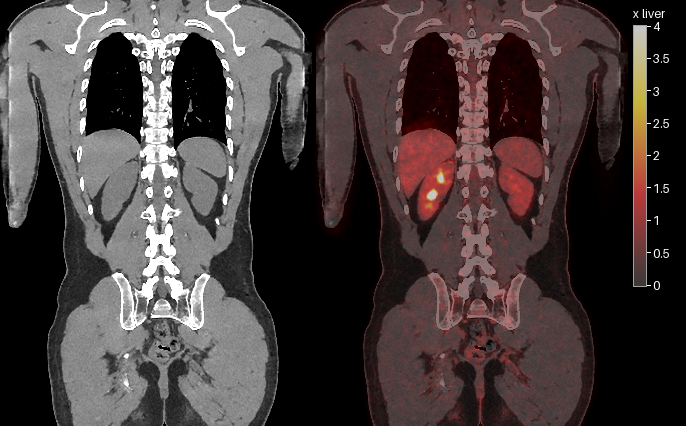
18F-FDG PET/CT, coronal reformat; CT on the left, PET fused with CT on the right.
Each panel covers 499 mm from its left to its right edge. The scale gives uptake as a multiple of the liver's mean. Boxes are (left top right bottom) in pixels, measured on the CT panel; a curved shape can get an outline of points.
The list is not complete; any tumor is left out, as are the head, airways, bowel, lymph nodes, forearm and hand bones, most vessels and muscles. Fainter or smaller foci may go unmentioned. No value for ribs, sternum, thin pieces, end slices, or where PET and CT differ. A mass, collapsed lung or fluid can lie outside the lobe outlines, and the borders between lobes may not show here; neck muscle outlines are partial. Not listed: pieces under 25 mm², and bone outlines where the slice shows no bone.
The plane lies in the back part of the trunk.
On this slice:
Left kidney: (182 164 217 214); mean uptake 1.1 times the liver's
Right kidney: (101 161 137 219); mean uptake 2.0 times the liver's
Liver: (81 129 139 196); mean uptake on this slice 1.0 times the whole liver's mean
Left lower lobe: (171 49 226 145); mean uptake 0.3 times the liver's
Right lower lobe: (85 50 142 140); mean uptake 0.3 times the liver's
Left upper lobe: outline 191,31 207,37 212,42 215,53 221,61 221,73 223,74 225,85 216,78 210,67 195,51 189,48 180,48 184,37; mean uptake 0.3 times the liver's
Right upper lobe: (91 31 131 64); mean uptake 0.2 times the liver's
Spleen: (179 136 226 175); mean uptake 0.8 times the liver's
Left deep back muscles: (174 237 199 279) and (157 0 176 34); mean uptake 0.3 times the liver's
Right deep back muscles: (133 0 152 36) and (127 255 143 279); mean uptake 0.4 times the liver's
Left gluteus maximus: (190 299 263 425); mean uptake 0.2 times the liver's
Right gluteus maximus: (63 306 139 425); mean uptake 0.2 times the liver's
Left gluteus medius: (204 277 224 324); mean uptake 0.2 times the liver's
Right gluteus medius: (90 276 119 330); mean uptake 0.2 times the liver's
Right psoas: (133 189 142 213)
Left ilium: (189 272 209 329); mean uptake 0.5 times the liver's
Right ilium: (112 271 134 329); mean uptake 0.4 times the liver's
Right hip bone: (121 352 132 391)
Sacrum: (151 286 190 324) and (133 287 151 325); mean uptake 0.5 times the liver's
Left scapula: outline 207,1 210,8 215,11 226,11 234,4 239,4 224,19 233,30 235,44 244,46 242,54 236,54 233,35 229,27 216,15 208,13
Right scapula: outline 105,1 106,9 102,13 89,15 79,26 75,50 72,53 67,51 65,42 72,42 77,38 77,26 81,19 80,15 69,9 66,4 71,4 77,11 90,12 101,9
Vertebrae (parts of 16 levels): (154 17 156 23) and (151 26 159 35) and (135 32 174 48) and (141 49 153 56) and (158 49 169 56) and (147 62 151 73) and (161 62 165 75) and (147 80 153 93) and (159 80 167 94) and (146 95 168 110) and (146 111 167 125) and (144 127 167 141) and (143 144 168 160) and (159 162 172 179) and (143 164 155 180) and (146 185 151 196) and (165 185 171 195) and (141 205 153 220) and (163 205 177 219) and (146 224 172 254) and (147 245 174 273) and (145 246 150 255) and (174 266 179 273) and (142 267 146 274) and (165 275 178 288) and (146 276 157 288); mean uptake 0.5 times the liver's
Right ribs: outline 115,19 123,20 125,21 125,23 116,23 108,25 98,30 106,22 and (124 32 134 39) and (87 41 96 51) and (132 49 140 54) and (83 59 90 71) and (140 61 145 70) and (142 76 146 85) and (82 80 87 90) and (143 92 147 100) and (80 99 84 110) and (143 106 147 116) and (80 119 84 134) and (140 129 143 135) and (77 147 81 163) and (140 151 143 156) and (141 171 145 178) and (80 179 82 190) and (88 205 91 214)
Left ribs: outline 188,19 199,20 210,27 213,31 205,28 204,26 196,24 183,24 and (176 32 186 40) and (214 41 223 53) and (171 47 178 54) and (222 60 228 70) and (166 60 172 70) and (166 76 170 86) and (227 79 232 89) and (167 91 170 100) and (227 97 231 109) and (167 106 171 118) and (226 115 229 129) and (168 129 172 136) and (228 139 231 155) and (169 147 174 155) and (230 167 232 181) and (172 167 176 176) and (223 195 226 204)
Increased uptake in or close to the right kidney lies at (110 189 121 200), (110 204 114 206) and (120 169 128 183); highest among them: peak above 4 times the liver's mean, the top of the scale.